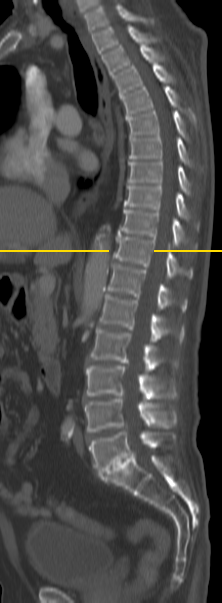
The yellow line on this side view shows where the following axial slice lies.
The line crosses the T11 vertebral body.
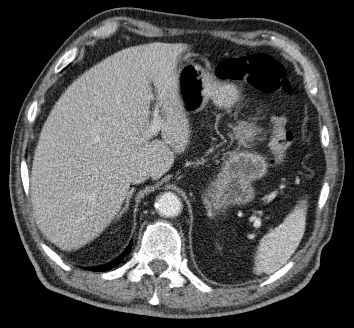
Transverse CT slice, soft-tissue window.
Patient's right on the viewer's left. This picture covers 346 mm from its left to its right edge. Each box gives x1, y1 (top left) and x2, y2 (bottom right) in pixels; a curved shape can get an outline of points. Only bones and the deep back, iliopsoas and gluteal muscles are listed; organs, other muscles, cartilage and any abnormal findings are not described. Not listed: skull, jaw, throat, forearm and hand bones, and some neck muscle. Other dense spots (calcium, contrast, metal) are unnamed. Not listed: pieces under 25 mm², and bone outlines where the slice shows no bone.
| Structure | Location |
|---|---|
| part of T10 | x1=149 y1=293 x2=158 y2=304 |
| T11 vertebra | x1=129 y1=223 x2=184 y2=285 |
| left 8th rib | x1=322 y1=126 x2=327 y2=145 |
| left 9th rib | x1=319 y1=185 x2=327 y2=207 |
| left 10th rib | x1=260 y1=263 x2=290 y2=285 |
| left 11th rib | x1=180 y1=259 x2=208 y2=291 |
| right 7th rib | x1=55 y1=51 x2=73 y2=72 |
| right 8th rib | x1=28 y1=103 x2=36 y2=121 |
| right 9th rib | x1=22 y1=162 x2=28 y2=193 |
| right 10th rib | x1=43 y1=245 x2=68 y2=270 |
| right 11th rib | x1=103 y1=255 x2=136 y2=278 |
| left deep back muscles | x1=160 y1=285 x2=225 y2=307 |
| right deep back muscles | x1=94 y1=280 x2=150 y2=299 |